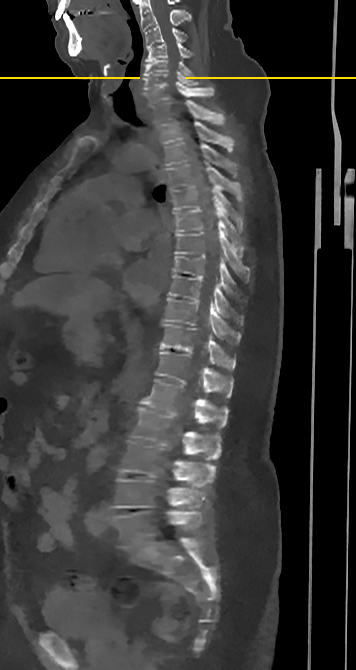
Sagittal CT along the spine; the yellow line, broken over the vertebra, marks the level of the next picture.
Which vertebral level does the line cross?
The slice is at C6.
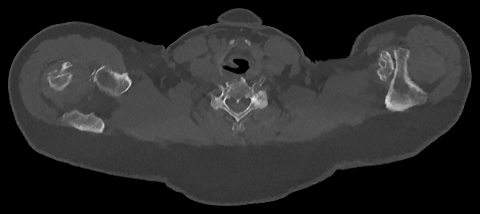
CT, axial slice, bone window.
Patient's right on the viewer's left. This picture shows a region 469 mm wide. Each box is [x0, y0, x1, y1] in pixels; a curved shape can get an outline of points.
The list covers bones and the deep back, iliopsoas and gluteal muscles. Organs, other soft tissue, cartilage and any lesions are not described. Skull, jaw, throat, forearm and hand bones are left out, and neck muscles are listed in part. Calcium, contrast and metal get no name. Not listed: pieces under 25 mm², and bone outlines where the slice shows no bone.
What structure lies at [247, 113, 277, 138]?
Left deep back muscles (part).
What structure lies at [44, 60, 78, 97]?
Right humerus.
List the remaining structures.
C6 vertebra: [209, 78, 267, 125]
Right deep back muscles (part): [200, 113, 226, 135]
Right clavicle: [92, 66, 134, 94]
Left clavicle: [374, 51, 393, 82]
Left scapula: [384, 49, 424, 112]
Part of C7: [255, 94, 267, 100]
Right scapula: [64, 110, 105, 134]